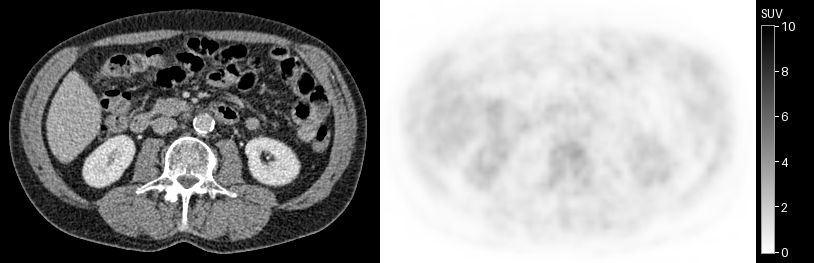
18F-FDG PET/CT, transverse slice; left: CT; right: PET, darker meaning more uptake.
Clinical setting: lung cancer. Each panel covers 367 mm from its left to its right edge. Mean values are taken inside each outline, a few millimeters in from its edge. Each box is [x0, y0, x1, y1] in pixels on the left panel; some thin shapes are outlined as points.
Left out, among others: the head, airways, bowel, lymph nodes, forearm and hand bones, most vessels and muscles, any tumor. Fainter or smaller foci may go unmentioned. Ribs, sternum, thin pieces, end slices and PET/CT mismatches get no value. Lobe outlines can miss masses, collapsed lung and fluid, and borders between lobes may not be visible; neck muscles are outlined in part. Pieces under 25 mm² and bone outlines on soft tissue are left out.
Abdominal level.
Left kidney [245, 137, 300, 185]: SUVmean 1.7. Right kidney [82, 135, 135, 187]: SUVmean 2.0. Liver, [47, 71, 99, 162], SUVmean 1.8. The pancreas is at [153, 98, 184, 114], SUVmean 1.6. Aorta, [193, 114, 213, 133], SUVmean 1.3. The inferior vena cava is at [153, 117, 176, 133], SUVmean 1.2. Left deep back muscles [191, 197, 266, 237]: SUVmean 1.0. Right deep back muscles, [105, 195, 179, 236], SUVmean 0.9. The left psoas is at [219, 141, 241, 183], SUVmean 1.1. Right psoas [134, 140, 158, 179]: SUVmean 0.9. The vertebrae (parts of two levels) are at outline 187,137 196,138 209,147 213,157 212,179 235,196 219,191 213,196 209,191 193,191 187,201 184,223 181,193 173,191 167,199 168,192 164,188 150,188 139,193 137,189 162,176 171,144 and [170, 194, 175, 200], SUVmean 2.3.